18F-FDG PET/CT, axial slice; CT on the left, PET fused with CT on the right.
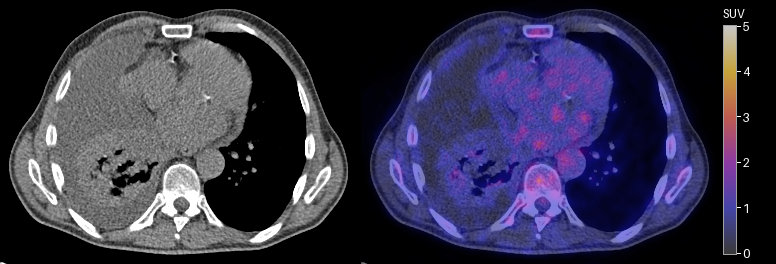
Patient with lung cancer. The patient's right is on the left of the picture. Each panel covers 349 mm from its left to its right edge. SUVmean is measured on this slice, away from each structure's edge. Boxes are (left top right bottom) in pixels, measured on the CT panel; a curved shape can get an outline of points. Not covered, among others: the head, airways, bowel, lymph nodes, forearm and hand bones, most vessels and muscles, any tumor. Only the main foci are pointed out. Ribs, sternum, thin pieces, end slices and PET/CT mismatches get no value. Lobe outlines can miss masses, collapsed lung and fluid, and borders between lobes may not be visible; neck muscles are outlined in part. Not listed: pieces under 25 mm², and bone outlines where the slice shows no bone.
The slice passes through the chest.
| Structure | Location | Uptake |
|---|---|---|
| lower lobe of the left lung | (205 123 304 231) | mean SUV 0.5 |
| upper lobe of the left lung | (207 33 304 131) | mean SUV 0.3 |
| heart muscle | (204 61 253 122) | mean SUV 1.2 |
| left atrium | (158 104 224 146) | mean SUV 1.2 |
| right atrium | (138 61 177 108) | mean SUV 1.1 |
| left ventricle | (201 79 240 115) | mean SUV 1.1 |
| right ventricle | (176 41 233 77) | mean SUV 1.1 |
| aorta | (196 149 224 178) and (182 87 189 100) | mean SUV 1.5 |
| left paraspinal muscles | (184 221 227 243) | mean SUV 0.7 |
| right paraspinal muscles | (139 220 173 242) | mean SUV 0.6 |
| left scapula | outline 326,167 330,169 328,179 312,199 306,202 306,193 315,183 319,173 | mean SUV 1.3 |
| right scapula | outline 31,159 38,165 43,185 55,196 55,204 31,178 28,168 | - |
| sternum | (161 25 192 37) | - |
| vertebrae (parts of two levels) | (162 164 200 214) and (174 216 189 229) | mean SUV 1.7 |
| right ribs | (56 72 69 102) and (47 126 55 145) and (53 164 63 191) and outline 158,194 162,195 163,203 154,213 150,223 127,231 146,212 and (71 210 101 237) | - |
| left ribs | (298 84 309 114) and (305 136 314 158) and (293 176 304 203) and (198 196 222 226) and (250 224 280 242) | - |